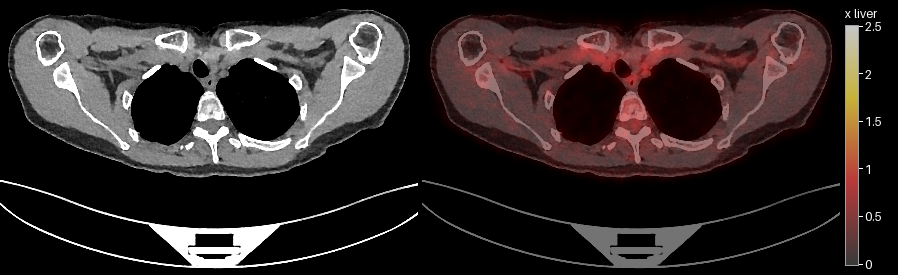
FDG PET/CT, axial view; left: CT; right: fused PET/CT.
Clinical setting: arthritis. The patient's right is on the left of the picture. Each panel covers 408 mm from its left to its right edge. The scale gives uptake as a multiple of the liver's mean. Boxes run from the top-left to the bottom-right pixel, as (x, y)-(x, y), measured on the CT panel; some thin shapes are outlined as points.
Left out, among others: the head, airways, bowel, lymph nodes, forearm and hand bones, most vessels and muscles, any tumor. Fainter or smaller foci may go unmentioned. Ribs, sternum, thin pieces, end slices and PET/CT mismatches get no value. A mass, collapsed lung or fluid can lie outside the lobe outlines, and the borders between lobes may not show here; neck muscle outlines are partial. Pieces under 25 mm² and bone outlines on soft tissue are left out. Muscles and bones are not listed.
The slice passes through the chest.
Left upper lobe, (216, 58)-(299, 140), mean uptake 0.1 times the liver's. The right upper lobe is at (130, 64)-(202, 144), mean uptake 0.1 times the liver's. Left thyroid lobe at (205, 50)-(218, 68). The right thyroid lobe is at (200, 52)-(206, 60).